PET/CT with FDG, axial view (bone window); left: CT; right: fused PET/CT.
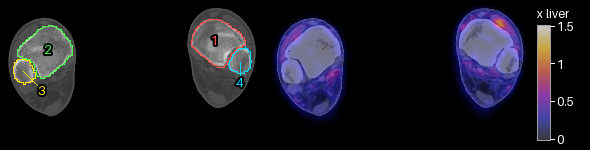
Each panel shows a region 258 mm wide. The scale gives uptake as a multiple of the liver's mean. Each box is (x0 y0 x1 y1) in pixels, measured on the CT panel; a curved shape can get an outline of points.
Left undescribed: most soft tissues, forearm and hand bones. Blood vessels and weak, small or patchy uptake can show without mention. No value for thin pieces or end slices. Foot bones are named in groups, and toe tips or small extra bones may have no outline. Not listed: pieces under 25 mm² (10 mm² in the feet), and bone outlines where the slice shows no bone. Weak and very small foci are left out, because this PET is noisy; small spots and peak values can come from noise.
Ankle or foot level.
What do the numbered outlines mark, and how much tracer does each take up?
1: left tibia, about 0.1 x liver
2: right tibia, about 0.1 x liver
3: right fibula, about 0.1 x liver
4: left fibula, about 0.1 x liver